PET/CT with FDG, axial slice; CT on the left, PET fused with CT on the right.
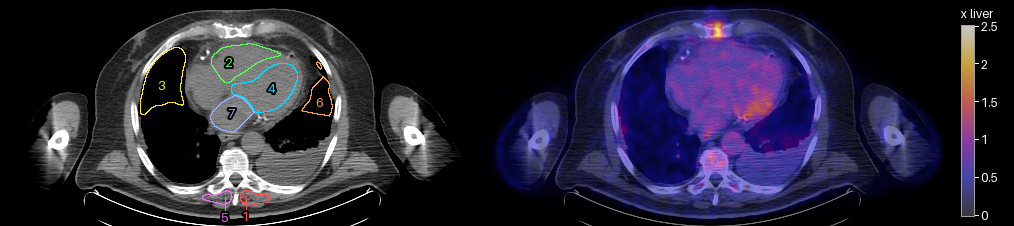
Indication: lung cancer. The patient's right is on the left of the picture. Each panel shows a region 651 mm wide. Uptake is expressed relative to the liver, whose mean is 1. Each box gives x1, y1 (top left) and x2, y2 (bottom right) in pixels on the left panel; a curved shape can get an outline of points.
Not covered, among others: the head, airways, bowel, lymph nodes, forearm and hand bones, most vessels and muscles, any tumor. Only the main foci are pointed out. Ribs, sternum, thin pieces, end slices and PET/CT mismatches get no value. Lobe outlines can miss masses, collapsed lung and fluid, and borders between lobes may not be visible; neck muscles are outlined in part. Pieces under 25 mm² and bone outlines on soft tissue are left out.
The slice passes through the chest.
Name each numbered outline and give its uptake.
1: left paraspinal muscles, about 0.3 x liver
2: right ventricle, about 0.7 x liver
3: middle lobe of the right lung, about 0.3 x liver
4: left ventricle, about 0.9 x liver
5: right paraspinal muscles, about 0.3 x liver
6: upper lobe of the left lung, about 0.3 x liver
7: left atrium, about 0.8 x liver
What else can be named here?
Lower lobe of the left lung: x1=281 y1=111 x2=330 y2=135; about 0.4 x liver
Lower lobe of the right lung: x1=145 y1=103 x2=217 y2=184; about 0.4 x liver
Heart muscle: outline 281,55 295,60 300,65 304,73 304,83 295,102 283,115 265,120 259,118 256,113 273,111 289,98 298,80 296,68 287,62 277,62 268,66 251,80 233,83 232,81 256,64; about 1.0 x liver
Right atrium: x1=185 y1=62 x2=223 y2=108; about 0.7 x liver
Aorta: x1=241 y1=131 x2=264 y2=154; about 0.8 x liver
Left humerus: x1=404 y1=125 x2=423 y2=144; about 0.3 x liver
Right humerus: x1=49 y1=130 x2=68 y2=148; about 0.4 x liver
Sternum: x1=224 y1=27 x2=247 y2=37
Vertebrae (parts of two levels): x1=211 y1=149 x2=261 y2=194 and x1=233 y1=193 x2=237 y2=204; about 0.9 x liver
Right ribs: x1=142 y1=50 x2=162 y2=75 and x1=131 y1=105 x2=138 y2=133 and x1=138 y1=149 x2=153 y2=174 and x1=218 y1=171 x2=222 y2=177 and x1=170 y1=186 x2=202 y2=193
Left ribs: x1=314 y1=50 x2=330 y2=74 and x1=334 y1=97 x2=340 y2=119 and x1=322 y1=138 x2=335 y2=166 and outline 250,171 269,184 281,187 301,187 301,189 294,192 277,192 262,188 249,176
There is a focus of increased uptake at the edge of the sternum (up to 2.2 x liver), at x1=233 y1=21 x2=241 y2=38.